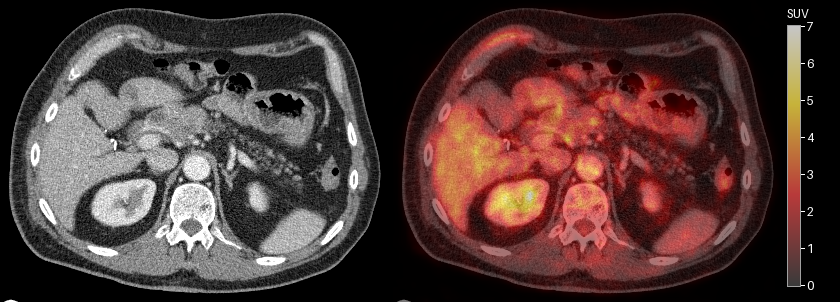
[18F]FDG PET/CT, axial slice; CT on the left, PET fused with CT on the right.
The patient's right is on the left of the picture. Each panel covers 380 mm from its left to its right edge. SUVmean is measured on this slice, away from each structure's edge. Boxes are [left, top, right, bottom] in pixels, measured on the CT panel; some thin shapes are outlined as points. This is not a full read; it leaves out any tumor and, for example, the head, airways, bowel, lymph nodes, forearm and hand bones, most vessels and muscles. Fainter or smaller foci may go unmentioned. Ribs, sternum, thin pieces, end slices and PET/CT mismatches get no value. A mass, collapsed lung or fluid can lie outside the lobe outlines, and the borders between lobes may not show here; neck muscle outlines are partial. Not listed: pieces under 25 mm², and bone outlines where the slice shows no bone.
Abdomen.
[{"structure": "left adrenal", "location": "[223, 170, 235, 189]"}, {"structure": "right adrenal", "location": "[149, 168, 162, 175]"}, {"structure": "left kidney", "location": "[249, 184, 265, 210]"}, {"structure": "right kidney", "location": "[92, 179, 155, 226]", "uptake": "mean SUV 4.1, above the liver"}, {"structure": "liver", "location": "[39, 76, 185, 230]", "uptake": "mean SUV 3.2"}, {"structure": "pancreas", "location": "outline 198,108 210,119 229,122 252,141 259,142 273,153 283,154 287,161 299,168 291,173 300,176 302,189 280,184 290,177 288,173 283,170 273,173 272,167 261,163 247,152 245,144 228,133 192,132 183,138 176,137 169,129 170,122", "uptake": "mean SUV 2.7, below the liver"}, {"structure": "spleen", "location": "[260, 207, 326, 254]", "uptake": "mean SUV 1.9, below the liver"}, {"structure": "stomach with its contents", "location": "[281, 96, 314, 149]", "uptake": "mean SUV 1.6, below the liver"}, {"structure": "aorta", "location": "[183, 156, 209, 180]", "uptake": "mean SUV 3.4, similar to the liver"}, {"structure": "IVC", "location": "[146, 148, 177, 170]", "uptake": "mean SUV 2.7, below the liver"}, {"structure": "portal or splenic vein", "location": "[136, 134, 159, 149] and [238, 151, 259, 170]"}, {"structure": "left paraspinal muscles", "location": "[195, 245, 255, 278]", "uptake": "mean SUV 1.4"}, {"structure": "right paraspinal muscles", "location": "[119, 241, 183, 272]", "uptake": "mean SUV 1.1"}, {"structure": "vertebra", "location": "[167, 184, 214, 249]", "uptake": "mean SUV 2.6"}, {"structure": "right ribs", "location": "[69, 68, 78, 80] and [46, 104, 55, 121] and [32, 145, 38, 164] and [39, 201, 55, 223] and [157, 225, 167, 235] and [89, 247, 117, 255]"}, {"structure": "left ribs", "location": "[349, 124, 356, 144] and [350, 171, 357, 187] and [321, 222, 342, 244] and [214, 230, 221, 237] and [256, 258, 283, 264]"}]
On PET there is increased uptake at [110, 196, 116, 203] and [132, 190, 141, 203], in or next to the right kidney (brightest of these: SUV up to 6.9 here).